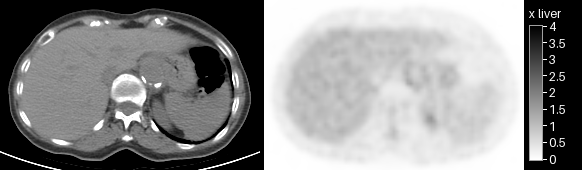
PET/CT with FDG, axial slice; CT on the left, PET in inverted gray scale on the right.
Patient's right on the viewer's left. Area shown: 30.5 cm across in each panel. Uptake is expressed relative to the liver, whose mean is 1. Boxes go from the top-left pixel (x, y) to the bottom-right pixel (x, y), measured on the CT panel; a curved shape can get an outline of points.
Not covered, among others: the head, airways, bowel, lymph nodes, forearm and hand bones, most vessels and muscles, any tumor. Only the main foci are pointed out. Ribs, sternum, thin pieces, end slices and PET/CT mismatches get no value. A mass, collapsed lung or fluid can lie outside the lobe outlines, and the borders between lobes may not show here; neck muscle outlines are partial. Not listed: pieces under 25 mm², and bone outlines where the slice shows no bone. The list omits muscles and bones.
Abdominal level.
Anatomy and uptake:
- Liver: (24, 27) to (189, 138); here 1.0 times the whole liver's mean
- Spleen: (164, 84) to (230, 140); mean uptake 0.7 times the liver's
- Stomach: (163, 55) to (195, 91); mean uptake 0.9 times the liver's
- Aorta: (139, 61) to (163, 86); mean uptake 0.8 times the liver's